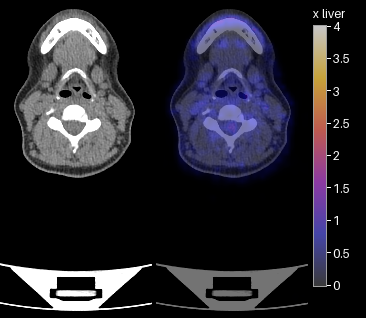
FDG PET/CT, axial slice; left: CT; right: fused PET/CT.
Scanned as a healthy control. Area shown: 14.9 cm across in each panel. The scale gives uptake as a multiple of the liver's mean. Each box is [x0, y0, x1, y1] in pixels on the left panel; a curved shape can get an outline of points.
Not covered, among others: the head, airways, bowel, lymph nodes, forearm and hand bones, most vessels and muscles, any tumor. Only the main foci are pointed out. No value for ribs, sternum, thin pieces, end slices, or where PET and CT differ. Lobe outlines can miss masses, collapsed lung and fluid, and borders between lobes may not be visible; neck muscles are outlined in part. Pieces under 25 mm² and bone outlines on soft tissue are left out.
Level of the middle cervical spine.
On this slice:
Cervical vertebrae (parts of two levels): [63, 105, 83, 119] and outline 51,117 59,120 63,130 71,135 79,134 86,123 94,118 100,121 100,125 94,130 81,134 76,145 72,145 72,141 62,131 49,127 48,121